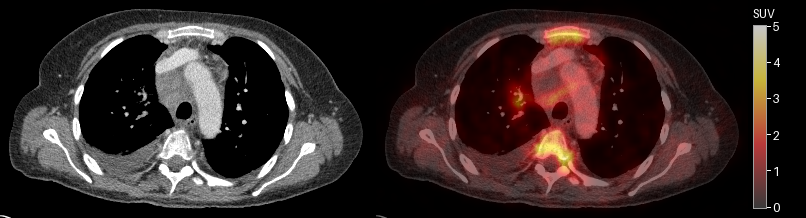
FDG PET/CT, transverse slice; CT on the left, PET fused with CT on the right.
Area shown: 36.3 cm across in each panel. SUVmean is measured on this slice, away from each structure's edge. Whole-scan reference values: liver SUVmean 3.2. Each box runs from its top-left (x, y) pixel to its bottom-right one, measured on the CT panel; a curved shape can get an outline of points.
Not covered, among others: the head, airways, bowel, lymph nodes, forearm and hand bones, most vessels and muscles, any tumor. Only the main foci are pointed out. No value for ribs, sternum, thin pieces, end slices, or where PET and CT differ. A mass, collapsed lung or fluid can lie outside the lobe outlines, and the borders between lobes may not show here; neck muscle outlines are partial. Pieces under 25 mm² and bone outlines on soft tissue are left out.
The slice passes through the chest.
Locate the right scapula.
Outline (47, 129) (55, 131) (72, 163) (90, 180) (87, 180) (71, 165) (64, 150) (59, 145) (44, 136) (43, 134).
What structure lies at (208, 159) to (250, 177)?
Lower lobe of the left lung.
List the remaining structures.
Right paraspinal muscles: (140, 175) to (170, 192); mean SUV 0.4
Upper lobe of the left lung: (204, 38) to (287, 169); mean SUV 0.3, well below the liver
Left scapula: outline (308, 142) (314, 145) (312, 151) (301, 156) (286, 175) (269, 183) (257, 194) (254, 194) (264, 184) (286, 172) (299, 155) (302, 146)
Vertebrae (parts of two levels): (160, 130) to (191, 160) and (160, 164) to (167, 169) and (181, 166) to (190, 171) and (160, 169) to (193, 192) and (194, 178) to (202, 183); mean SUV 3.1
Right ribs: (102, 39) to (121, 55) and (74, 85) to (82, 103) and (73, 118) to (79, 138) and (83, 155) to (101, 174)
Left paraspinal muscles: (179, 178) to (207, 195); mean SUV 0.4
Upper lobe of the right lung: (79, 35) to (172, 151); mean SUV 0.5, well below the liver
Sternum: (168, 26) to (214, 37)
Left ribs: (259, 41) to (273, 58) and (285, 92) to (293, 109) and (285, 125) to (292, 143) and (257, 156) to (275, 177) and (192, 158) to (229, 185)
Aorta: (187, 64) to (221, 137); mean SUV 1.4, below the liver